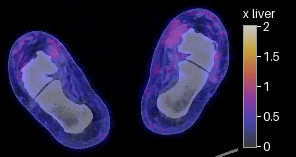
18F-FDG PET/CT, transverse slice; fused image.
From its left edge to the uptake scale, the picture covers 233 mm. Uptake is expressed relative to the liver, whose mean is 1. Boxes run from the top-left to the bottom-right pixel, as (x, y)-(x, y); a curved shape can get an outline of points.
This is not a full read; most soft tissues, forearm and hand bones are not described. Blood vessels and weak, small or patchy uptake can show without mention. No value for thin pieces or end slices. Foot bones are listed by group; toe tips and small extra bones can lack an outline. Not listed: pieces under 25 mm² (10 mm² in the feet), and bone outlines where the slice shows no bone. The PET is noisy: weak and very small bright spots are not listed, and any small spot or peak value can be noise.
The slice passes through the ankles or feet.
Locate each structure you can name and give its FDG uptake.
[{"structure": "left tarsal bones", "location": "(158, 29)-(215, 117)", "uptake": "mean uptake 0.1 times the liver's"}, {"structure": "right tarsal bones", "location": "(21, 50)-(92, 132)", "uptake": "mean uptake 0.2 times the liver's"}]